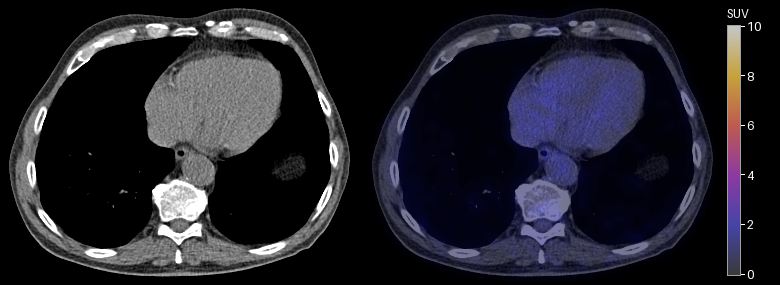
[18F]FDG PET/CT, axial view; left: CT; right: fused PET/CT.
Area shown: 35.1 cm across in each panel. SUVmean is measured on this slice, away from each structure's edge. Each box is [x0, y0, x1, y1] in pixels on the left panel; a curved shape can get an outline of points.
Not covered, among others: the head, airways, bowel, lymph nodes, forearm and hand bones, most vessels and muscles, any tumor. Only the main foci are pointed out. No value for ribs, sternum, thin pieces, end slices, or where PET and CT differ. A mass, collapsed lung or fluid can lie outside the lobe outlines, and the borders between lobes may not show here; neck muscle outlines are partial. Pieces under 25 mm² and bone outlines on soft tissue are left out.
Thoracic level.
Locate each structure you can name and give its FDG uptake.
Anatomy and uptake:
Left lower lobe: [208, 101, 329, 243]; SUVmean about 0.3
Right lower lobe: [36, 89, 173, 246]; SUVmean about 0.3
Right middle lobe: [53, 38, 187, 105]; SUVmean about 0.2
Left upper lobe: outline 257,39 280,42 293,50 318,100 297,101 282,109 284,78 281,69 263,49 251,43; SUVmean about 0.2
Myocardium: outline 254,59 272,62 280,70 283,78 280,111 272,128 252,148 228,152 219,144 244,141 267,118 276,97 273,72 266,66 250,69 226,105 212,116 206,131 202,125 202,113 231,76; SUVmean about 0.8
Left atrium: [205, 133, 216, 143]
Right atrium: [144, 82, 198, 143]; SUVmean about 1.3
Left ventricle: [207, 67, 275, 143]; SUVmean about 1.2
Right ventricle: [173, 53, 253, 117]; SUVmean about 1.2
Aorta: [182, 153, 215, 185]; SUVmean about 1.3
Inferior vena cava: [147, 127, 175, 146]
Left deep back muscles: [184, 239, 241, 262]; SUVmean about 0.6
Right deep back muscles: [125, 238, 173, 262]; SUVmean about 0.6
Vertebrae (parts of two levels): [156, 181, 201, 220] and [159, 227, 199, 244] and [176, 251, 180, 262]; SUVmean about 1.0
Right ribs: [68, 53, 82, 72] and [34, 107, 46, 131] and [28, 161, 35, 185] and [37, 209, 58, 234] and [85, 249, 115, 257]
Left ribs: [317, 92, 329, 114] and [330, 142, 336, 165] and [313, 186, 330, 218] and [250, 241, 286, 252]